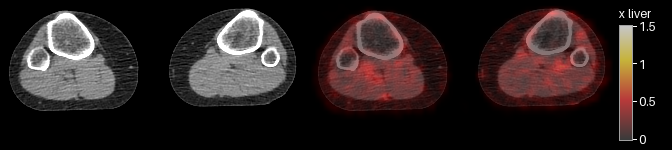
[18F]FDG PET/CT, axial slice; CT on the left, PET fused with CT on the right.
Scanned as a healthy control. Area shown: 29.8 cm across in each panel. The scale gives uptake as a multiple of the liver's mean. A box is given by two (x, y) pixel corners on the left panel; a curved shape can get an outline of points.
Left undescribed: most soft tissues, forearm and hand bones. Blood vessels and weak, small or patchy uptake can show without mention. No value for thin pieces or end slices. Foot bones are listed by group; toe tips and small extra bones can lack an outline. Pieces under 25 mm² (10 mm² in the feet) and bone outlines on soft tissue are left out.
The slice passes through the lower legs.
[{"structure": "left fibula", "location": "(261, 48)-(279, 66)", "uptake": "mean uptake 0.1 times the liver's"}, {"structure": "right fibula", "location": "(27, 49)-(49, 70)", "uptake": "mean uptake 0.1 times the liver's"}, {"structure": "left tibia", "location": "(217, 10)-(263, 55)", "uptake": "mean uptake 0.1 times the liver's"}, {"structure": "right tibia", "location": "(47, 13)-(94, 60)", "uptake": "mean uptake 0.1 times the liver's"}]